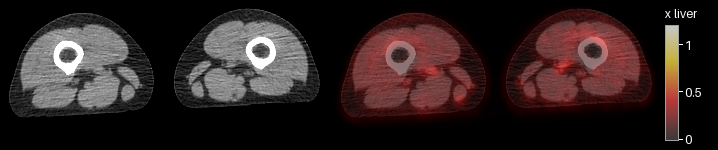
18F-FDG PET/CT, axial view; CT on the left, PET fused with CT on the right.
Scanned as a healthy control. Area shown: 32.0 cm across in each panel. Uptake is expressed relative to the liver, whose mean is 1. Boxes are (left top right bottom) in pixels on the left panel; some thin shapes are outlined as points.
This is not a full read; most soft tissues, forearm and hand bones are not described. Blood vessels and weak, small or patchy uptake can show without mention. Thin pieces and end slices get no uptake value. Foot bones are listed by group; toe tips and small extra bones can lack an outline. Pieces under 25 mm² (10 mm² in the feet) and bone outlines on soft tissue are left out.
Thigh level.
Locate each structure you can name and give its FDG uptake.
Outlined structures:
- Left femur: (246 36 275 69); about 0.1 x liver
- Right femur: (53 40 83 74); about 0.1 x liver